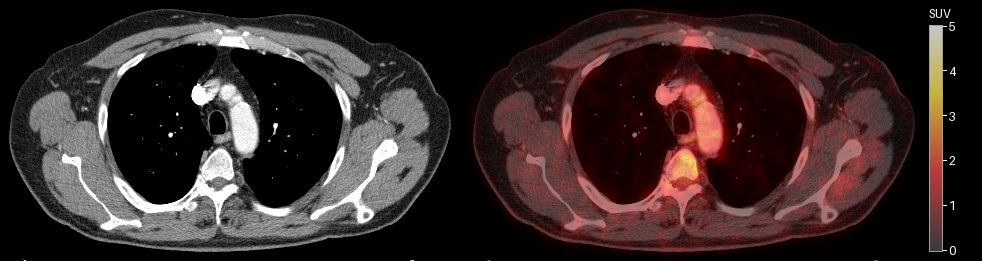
FDG PET/CT, axial view; left: CT; right: fused PET/CT.
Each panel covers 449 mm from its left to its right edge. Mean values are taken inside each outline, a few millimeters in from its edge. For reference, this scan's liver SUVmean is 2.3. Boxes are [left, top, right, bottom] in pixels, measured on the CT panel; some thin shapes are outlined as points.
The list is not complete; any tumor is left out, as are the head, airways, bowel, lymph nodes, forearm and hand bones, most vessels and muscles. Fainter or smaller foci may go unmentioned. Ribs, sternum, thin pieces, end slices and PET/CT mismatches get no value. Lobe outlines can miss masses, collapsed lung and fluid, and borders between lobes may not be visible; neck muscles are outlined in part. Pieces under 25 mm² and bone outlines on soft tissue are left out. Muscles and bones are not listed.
The slice passes through the chest.
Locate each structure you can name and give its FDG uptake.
Outlined structures:
- Left upper lobe: [232, 49, 340, 205]; SUVmean 0.4, well below the liver
- Right upper lobe: [107, 46, 214, 204]; SUVmean 0.3, well below the liver
- Aorta: [231, 108, 257, 151]; SUVmean 2.1, similar to the liver